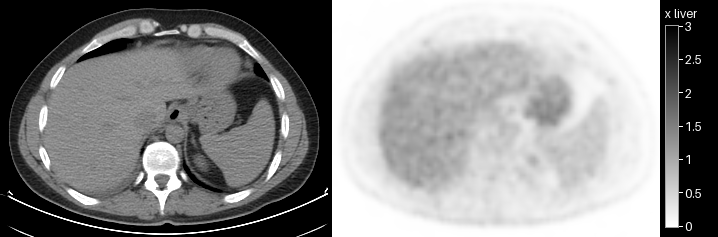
PET/CT with FDG, axial slice; left: CT; right: PET, darker meaning more uptake.
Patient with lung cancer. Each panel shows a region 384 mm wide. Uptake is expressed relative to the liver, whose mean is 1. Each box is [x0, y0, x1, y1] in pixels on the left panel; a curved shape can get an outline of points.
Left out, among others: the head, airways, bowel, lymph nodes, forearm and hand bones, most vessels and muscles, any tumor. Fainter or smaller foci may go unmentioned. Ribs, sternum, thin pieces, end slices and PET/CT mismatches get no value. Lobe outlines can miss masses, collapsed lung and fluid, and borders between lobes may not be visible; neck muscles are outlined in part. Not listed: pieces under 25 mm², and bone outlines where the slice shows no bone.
Level of the lung bases and upper abdomen.
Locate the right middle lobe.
Outline 116,40 124,40 123,46 106,53 80,59 88,52 99,49 106,43.
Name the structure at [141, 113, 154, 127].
Inferior vena cava.
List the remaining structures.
Right ribs: [83, 40, 99, 52] and [51, 67, 64, 87] and [40, 107, 46, 129] and [40, 149, 49, 167] and [135, 172, 144, 184] and [68, 189, 97, 204]
Sternum: [157, 30, 176, 34]
Left lower lobe: [185, 166, 201, 183]
Right ventricle: [187, 47, 216, 69]; mean uptake 0.6 times the liver's
Stomach: [184, 90, 236, 133]; mean uptake 1.2 times the liver's
Left kidney: [196, 157, 205, 168]
Left deep back muscles: [166, 192, 215, 213]; mean uptake 0.3 times the liver's
Spleen: [199, 100, 274, 186]; mean uptake 0.6 times the liver's
Left ventricle: [219, 57, 231, 71]
Left upper lobe: [255, 64, 266, 77]
Vertebrae (parts of two levels): [143, 143, 179, 186] and [147, 186, 177, 209]
Aorta: [165, 124, 184, 142]; mean uptake 0.7 times the liver's
Liver: [46, 50, 201, 188]; mean uptake on this slice 1.0 times the whole liver's mean
Left ribs: [240, 42, 257, 57] and [271, 78, 283, 98] and [282, 115, 288, 136] and [267, 153, 280, 178] and [180, 172, 186, 180] and [224, 191, 249, 201]
Right deep back muscles: [111, 192, 158, 215]; mean uptake 0.3 times the liver's
Myocardium: [207, 50, 240, 87]